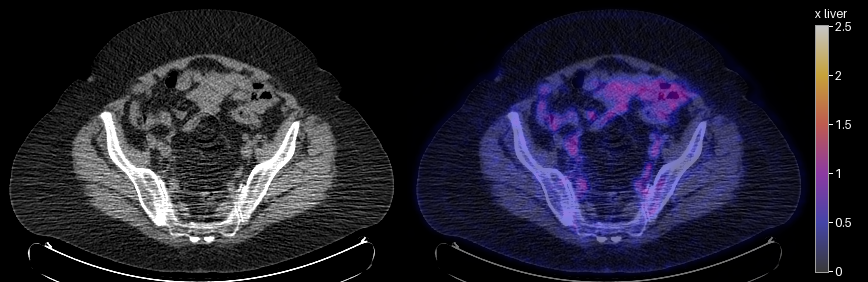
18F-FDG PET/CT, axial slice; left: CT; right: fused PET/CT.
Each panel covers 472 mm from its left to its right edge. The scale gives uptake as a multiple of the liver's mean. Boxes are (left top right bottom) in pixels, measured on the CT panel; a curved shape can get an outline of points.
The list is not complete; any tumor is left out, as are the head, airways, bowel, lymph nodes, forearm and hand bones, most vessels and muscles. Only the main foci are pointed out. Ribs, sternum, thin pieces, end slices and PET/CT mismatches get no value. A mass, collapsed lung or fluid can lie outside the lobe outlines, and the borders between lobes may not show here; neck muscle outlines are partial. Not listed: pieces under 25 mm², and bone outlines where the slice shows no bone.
The slice passes through the pelvis.
[{"structure": "left iliac artery", "location": "(237 134 251 149)"}, {"structure": "right iliac artery", "location": "(158 142 163 147)"}, {"structure": "left iliac vein", "location": "(241 143 251 157)"}, {"structure": "right iliac vein", "location": "(160 146 170 157)"}, {"structure": "left gluteus maximus", "location": "outline 320,180 325,180 327,187 317,202 271,223 249,237 239,237 241,231 277,200", "uptake": "mean uptake 0.2 times the liver's"}, {"structure": "right gluteus maximus", "location": "outline 87,185 97,186 126,201 162,229 169,241 160,241 98,208 85,193", "uptake": "mean uptake 0.3 times the liver's"}, {"structure": "left gluteus medius", "location": "(271 126 332 195)", "uptake": "mean uptake 0.3 times the liver's"}, {"structure": "right gluteus medius", "location": "outline 83,130 89,132 90,142 100,160 131,185 134,196 126,196 103,184 85,180 76,173 72,150 76,136", "uptake": "mean uptake 0.3 times the liver's"}, {"structure": "left gluteus minimus", "location": "(286 124 314 168)", "uptake": "mean uptake 0.3 times the liver's"}, {"structure": "right gluteus minimus", "location": "outline 96,123 101,125 107,151 119,171 107,164 99,153 94,138"}, {"structure": "left iliopsoas", "location": "outline 291,114 295,114 295,120 277,150 269,159 259,161 250,145 250,139 259,135 268,141 282,121", "uptake": "mean uptake 0.3 times the liver's"}, {"structure": "right iliopsoas", "location": "(117 129 155 167)", "uptake": "mean uptake 0.3 times the liver's"}, {"structure": "left ilium", "location": "outline 295,122 298,122 298,128 291,157 275,173 264,195 246,220 242,220 238,208 242,188 253,169 277,152", "uptake": "mean uptake 0.5 times the liver's"}, {"structure": "right ilium", "location": "outline 104,112 110,114 116,139 124,156 136,167 151,171 159,181 164,199 159,209 158,223 144,210 133,182 109,154 107,132 100,117", "uptake": "mean uptake 0.5 times the liver's"}, {"structure": "sacrum", "location": "outline 160,182 167,192 177,222 182,225 221,223 228,218 236,205 241,220 234,234 227,236 216,229 210,234 213,239 208,242 203,234 195,241 185,234 172,235 169,228 161,224 160,209 165,196", "uptake": "mean uptake 0.5 times the liver's"}]